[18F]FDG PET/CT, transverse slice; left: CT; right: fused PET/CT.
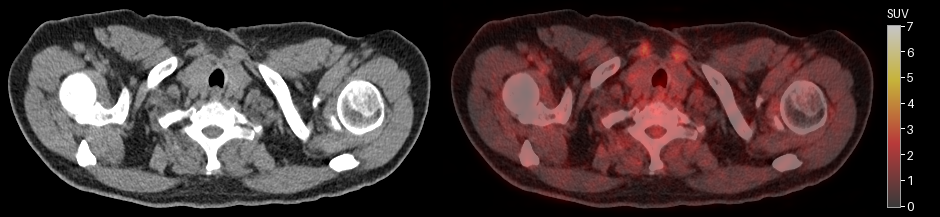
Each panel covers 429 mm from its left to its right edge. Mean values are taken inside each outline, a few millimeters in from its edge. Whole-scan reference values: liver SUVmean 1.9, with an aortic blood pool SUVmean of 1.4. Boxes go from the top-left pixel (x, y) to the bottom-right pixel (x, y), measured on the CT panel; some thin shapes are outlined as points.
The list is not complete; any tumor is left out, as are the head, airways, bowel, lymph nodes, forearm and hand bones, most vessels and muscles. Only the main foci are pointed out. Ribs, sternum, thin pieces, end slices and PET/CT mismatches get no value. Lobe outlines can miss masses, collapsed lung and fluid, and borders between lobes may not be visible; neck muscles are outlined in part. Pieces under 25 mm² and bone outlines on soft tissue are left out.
Lower neck and top of the chest.
| Structure | Location | Uptake |
|---|---|---|
| left lobe of the thyroid | (226, 70) to (238, 96) | - |
| right lobe of the thyroid | (193, 70) to (208, 95) | - |
| left paraspinal muscles | (219, 142) to (248, 170) | mean SUV 1.3 |
| right paraspinal muscles | (176, 142) to (204, 168) | mean SUV 1.4 |
| left clavicle | outline (259, 64) (272, 69) (281, 78) (294, 109) (301, 120) (312, 127) (306, 140) (292, 129) (276, 95) (259, 71) | mean SUV 0.9 |
| right clavicle | (147, 57) to (177, 89) | mean SUV 1.0 |
| left humerus | (337, 80) to (384, 134) | mean SUV 0.8 |
| right humerus | (59, 72) to (97, 115) | mean SUV 0.7 |
| left scapula | (330, 154) to (357, 171) and (326, 115) to (342, 130) and (313, 98) to (318, 107) | mean SUV 0.9 |
| right scapula | (72, 94) to (128, 126) and (76, 140) to (95, 166) | mean SUV 1.3 |
| vertebra | outline (203, 106) (225, 112) (233, 126) (253, 131) (250, 139) (233, 136) (222, 142) (215, 151) (218, 167) (211, 168) (210, 173) (206, 168) (208, 154) (205, 148) (183, 130) (193, 124) | mean SUV 1.6 |
| right rib | (159, 111) to (183, 127) | - |
| left rib | (238, 114) to (247, 122) and (254, 126) to (261, 130) | - |